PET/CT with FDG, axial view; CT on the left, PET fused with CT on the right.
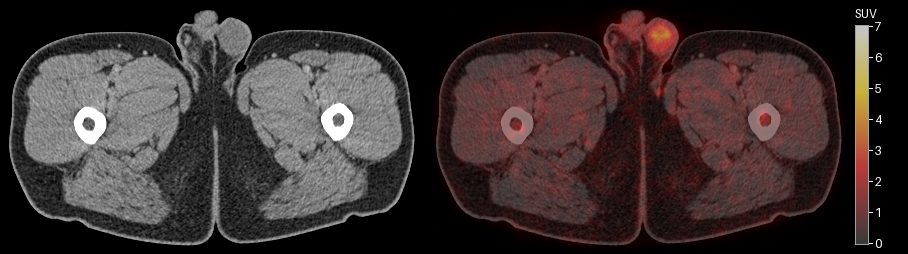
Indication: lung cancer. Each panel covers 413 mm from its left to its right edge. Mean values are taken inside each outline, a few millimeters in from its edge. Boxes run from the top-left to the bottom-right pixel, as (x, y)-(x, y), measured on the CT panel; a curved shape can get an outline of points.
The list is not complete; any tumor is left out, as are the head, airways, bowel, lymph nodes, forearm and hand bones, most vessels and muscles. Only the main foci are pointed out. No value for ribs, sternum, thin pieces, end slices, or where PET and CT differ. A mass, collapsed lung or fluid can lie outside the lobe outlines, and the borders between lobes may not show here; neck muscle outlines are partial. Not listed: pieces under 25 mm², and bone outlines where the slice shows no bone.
Upper thighs.
On this slice:
- Left gluteus maximus: (272, 152)-(361, 212); SUVmean 0.6
- Right gluteus maximus: (69, 156)-(162, 220); SUVmean 0.5
- Left femur: (321, 103)-(353, 140); SUVmean 1.0
- Right femur: (74, 107)-(105, 143); SUVmean 1.0